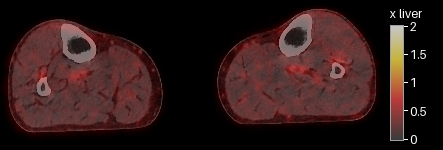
18F-FDG PET/CT, axial slice; PET fused with CT.
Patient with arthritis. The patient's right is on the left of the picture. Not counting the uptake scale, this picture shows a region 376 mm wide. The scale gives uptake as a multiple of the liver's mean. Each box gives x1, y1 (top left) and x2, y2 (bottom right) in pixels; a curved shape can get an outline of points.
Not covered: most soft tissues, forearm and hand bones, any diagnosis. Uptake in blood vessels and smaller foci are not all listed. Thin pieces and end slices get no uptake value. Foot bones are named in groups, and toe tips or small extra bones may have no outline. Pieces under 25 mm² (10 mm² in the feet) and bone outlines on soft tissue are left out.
The slice passes through the lower legs.
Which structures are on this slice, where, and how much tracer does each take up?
| Structure | Location | Uptake |
|---|---|---|
| left fibula | x1=331 y1=63 x2=345 y2=77 | - |
| right fibula | x1=36 y1=76 x2=50 y2=94 | - |
| left tibia | x1=280 y1=14 x2=313 y2=56 | about 0.1 x liver |
| right tibia | x1=60 y1=23 x2=96 y2=62 | about 0.1 x liver |